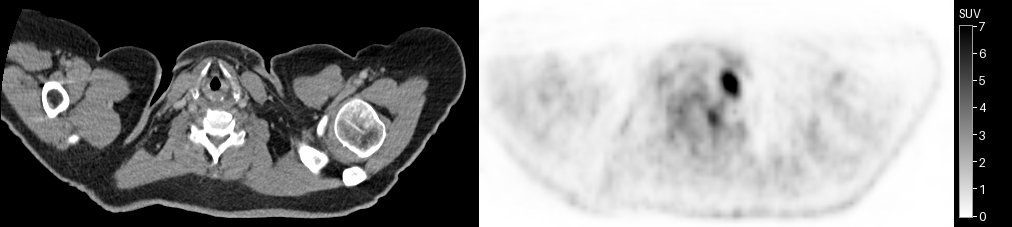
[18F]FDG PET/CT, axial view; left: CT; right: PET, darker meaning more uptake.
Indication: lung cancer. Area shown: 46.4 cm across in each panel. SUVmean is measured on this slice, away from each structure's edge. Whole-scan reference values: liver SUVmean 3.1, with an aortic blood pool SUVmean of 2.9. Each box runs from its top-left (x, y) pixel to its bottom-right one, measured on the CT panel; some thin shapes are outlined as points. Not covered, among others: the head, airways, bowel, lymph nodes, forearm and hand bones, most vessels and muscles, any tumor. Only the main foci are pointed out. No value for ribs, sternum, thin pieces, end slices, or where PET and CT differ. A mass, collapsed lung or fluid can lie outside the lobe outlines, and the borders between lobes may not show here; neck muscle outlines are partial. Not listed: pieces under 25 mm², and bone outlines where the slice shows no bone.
Middle of the neck.
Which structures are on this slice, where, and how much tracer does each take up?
[{"structure": "left deep back muscles (part)", "location": "(221, 148) to (247, 176)", "uptake": "SUVmean 1.8"}, {"structure": "right deep back muscles (part)", "location": "(177, 145) to (205, 168)", "uptake": "SUVmean 1.3"}, {"structure": "left clavicle", "location": "(298, 145) to (328, 172)", "uptake": "SUVmean 1.4"}, {"structure": "left humerus", "location": "(334, 99) to (385, 156)", "uptake": "SUVmean 0.9"}, {"structure": "right humerus", "location": "(42, 81) to (68, 118)", "uptake": "SUVmean 1.2"}, {"structure": "left scapula", "location": "(343, 167) to (365, 186) and (317, 117) to (326, 135)", "uptake": "SUVmean 0.8"}, {"structure": "right scapula", "location": "(68, 136) to (77, 143)"}, {"structure": "cervical vertebrae (parts of two levels)", "location": "(208, 111) to (231, 122) and outline (204, 118) (212, 128) (225, 129) (234, 121) (231, 131) (234, 134) (245, 132) (242, 144) (228, 145) (214, 164) (208, 148) (191, 139) (192, 126) (198, 131) (204, 130)"}]
A focus of increased uptake lies in the middle of the neck, left of the midline, in front of the spine, at (241, 70) to (259, 96); peak above SUV 7, the top of the scale. Focal uptake in the middle of the neck, left of the midline, next to the spine, at (229, 110) to (239, 126): peak SUV 5.7 in this picture. At the edge of a vertebra, degenerative change or muscle can take up FDG; infection, inflammation or a tumor can look the same.